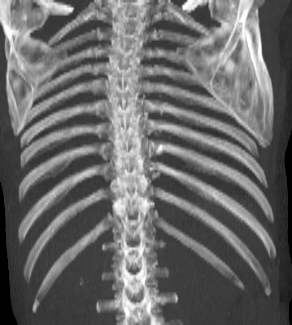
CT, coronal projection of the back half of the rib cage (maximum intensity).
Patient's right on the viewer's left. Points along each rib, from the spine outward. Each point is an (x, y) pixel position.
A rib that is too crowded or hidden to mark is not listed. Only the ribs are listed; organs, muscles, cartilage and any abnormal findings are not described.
Right 1st rib: (80, 14)
Left 1st rib: (159, 6) (180, 11)
Right 2nd rib: (79, 24) (58, 36)
Left 2nd rib: (159, 16) (179, 22) (200, 28)
Right 3rd rib: (99, 35) (78, 40) (56, 47)
Left 3rd rib: (158, 34) (178, 38)
Right 4th rib: (97, 52) (76, 58)
Left 4th rib: (156, 52) (176, 58)
Right 5th rib: (95, 68) (74, 74) (52, 84)
Left 5th rib: (153, 70) (174, 74) (194, 81)
Right 6th rib: (94, 84) (73, 90) (53, 101)
Left 6th rib: (152, 86) (173, 91) (194, 98)
Right 7th rib: (95, 107) (74, 110) (54, 118)
Left 7th rib: (153, 105) (174, 110) (196, 118)
Right 8th rib: (97, 128) (76, 130) (56, 137)
Left 8th rib: (155, 125) (177, 130) (198, 139)
Right 9th rib: (99, 148) (79, 152) (59, 162)
Left 9th rib: (157, 145) (179, 151) (200, 163)
Right 10th rib: (101, 169) (81, 176) (61, 190)
Left 10th rib: (159, 166) (181, 176) (202, 189)
Right 11th rib: (102, 192) (82, 203) (62, 217)
Left 11th rib: (161, 193) (182, 203) (204, 215)
Right 12th rib: (104, 224) (84, 242) (63, 260)
Left 12th rib: (162, 223) (184, 238) (205, 252)